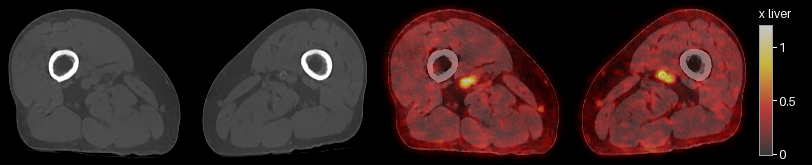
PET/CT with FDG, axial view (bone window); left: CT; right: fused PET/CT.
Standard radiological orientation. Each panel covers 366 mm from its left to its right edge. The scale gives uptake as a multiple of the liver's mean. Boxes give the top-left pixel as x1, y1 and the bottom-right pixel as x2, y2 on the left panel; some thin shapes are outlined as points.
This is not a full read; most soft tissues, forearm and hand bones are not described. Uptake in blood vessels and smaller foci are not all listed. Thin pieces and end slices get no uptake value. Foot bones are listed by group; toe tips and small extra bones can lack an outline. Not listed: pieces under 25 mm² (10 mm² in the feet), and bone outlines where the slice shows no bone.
Thigh level.
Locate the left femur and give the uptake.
At x1=301 y1=47 x2=332 y2=80; mean uptake 0.1 times the liver's.
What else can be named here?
Right femur: x1=48 y1=49 x2=79 y2=81; mean uptake 0.1 times the liver's